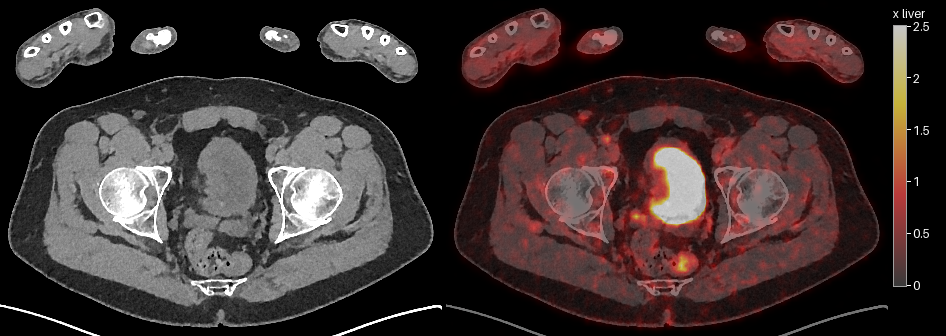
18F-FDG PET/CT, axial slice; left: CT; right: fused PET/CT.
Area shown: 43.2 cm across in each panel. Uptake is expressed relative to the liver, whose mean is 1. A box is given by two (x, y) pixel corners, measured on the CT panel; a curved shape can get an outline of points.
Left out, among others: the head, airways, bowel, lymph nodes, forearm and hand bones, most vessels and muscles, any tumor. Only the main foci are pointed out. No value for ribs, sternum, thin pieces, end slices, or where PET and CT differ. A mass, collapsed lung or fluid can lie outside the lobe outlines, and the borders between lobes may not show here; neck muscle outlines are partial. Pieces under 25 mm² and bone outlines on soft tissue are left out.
Pelvic level.
Anatomy and uptake:
Urinary bladder: (199, 136)-(258, 215); peak above 2.5 times the liver's mean, the top of the scale
Left external iliac or femoral artery: (276, 137)-(288, 147)
Right external iliac or femoral artery: (152, 135)-(163, 145)
Left external iliac or femoral vein: (265, 145)-(277, 160)
Right external iliac or femoral vein: (161, 143)-(172, 160)
Left gluteus maximus: outline (381, 217) (389, 221) (388, 241) (368, 259) (271, 299) (255, 301) (242, 293) (245, 285) (285, 257) (315, 246) (343, 242); mean uptake 0.3 times the liver's
Right gluteus maximus: outline (55, 218) (75, 231) (154, 257) (175, 277) (191, 286) (194, 301) (186, 304) (172, 301) (61, 261) (45, 244) (48, 225); mean uptake 0.2 times the liver's
Left gluteus medius: (350, 172)-(381, 230); mean uptake 0.3 times the liver's
Right gluteus medius: (55, 151)-(86, 227); mean uptake 0.3 times the liver's
Left gluteus minimus: (336, 161)-(360, 225); mean uptake 0.3 times the liver's
Right gluteus minimus: outline (79, 178) (87, 181) (92, 196) (111, 221) (109, 224) (96, 217) (82, 200) (79, 193); mean uptake 0.3 times the liver's
Left iliopsoas: (279, 128)-(326, 165); mean uptake 0.3 times the liver's
Right iliopsoas: (113, 126)-(154, 160); mean uptake 0.3 times the liver's
Left hip bone around the acetabulum: outline (276, 167) (301, 168) (293, 187) (285, 188) (288, 199) (299, 210) (330, 219) (315, 229) (289, 236) (276, 244) (282, 229) (282, 208) (268, 179) (268, 170); mean uptake 0.4 times the liver's
Right hip bone around the acetabulum: (113, 165)-(172, 242); mean uptake 0.4 times the liver's
Sacrum: (193, 279)-(245, 295)
Left femur: (291, 168)-(344, 219); mean uptake 0.1 times the liver's
Right femur: (97, 167)-(147, 216); mean uptake 0.1 times the liver's